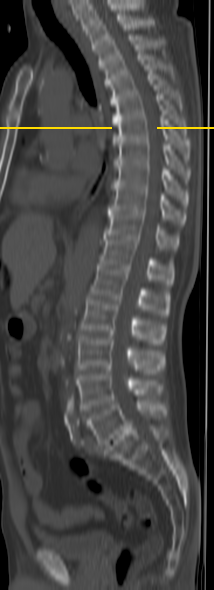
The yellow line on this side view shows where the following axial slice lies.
The slice is at T7.
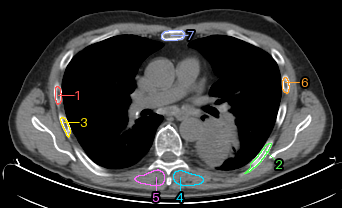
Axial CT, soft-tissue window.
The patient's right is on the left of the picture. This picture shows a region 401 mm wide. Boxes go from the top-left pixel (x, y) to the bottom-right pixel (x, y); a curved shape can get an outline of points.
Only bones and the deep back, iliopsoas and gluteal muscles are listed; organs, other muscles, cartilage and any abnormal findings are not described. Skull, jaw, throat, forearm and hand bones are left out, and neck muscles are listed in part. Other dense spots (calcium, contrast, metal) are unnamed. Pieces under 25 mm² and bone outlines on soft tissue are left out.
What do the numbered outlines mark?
1: right 5th rib
2: left 7th rib
3: right 6th rib
4: left deep back muscles
5: right deep back muscles
6: left 5th rib
7: sternum
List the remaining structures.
Part of T6: (167, 177) to (170, 184)
T7 vertebra: (155, 126) to (181, 155) and (148, 160) to (188, 173)
Left 3rd rib: (231, 32) to (255, 45)
Left 4th rib: (272, 50) to (283, 64)
Left 6th rib: (276, 106) to (285, 126)
Right 3rd rib: (91, 32) to (114, 43)
Right 4th rib: (60, 52) to (71, 68)
Right 7th rib: outline (77, 152) (84, 154) (108, 175) (100, 175) (93, 172) (81, 160)
Left scapula: (270, 116) to (310, 157)
Right scapula: outline (33, 118) (36, 118) (45, 126) (54, 136) (56, 145) (60, 149) (70, 153) (74, 159) (67, 153) (58, 150) (54, 144) (52, 136) (46, 130) (41, 130) (34, 126) (32, 122)